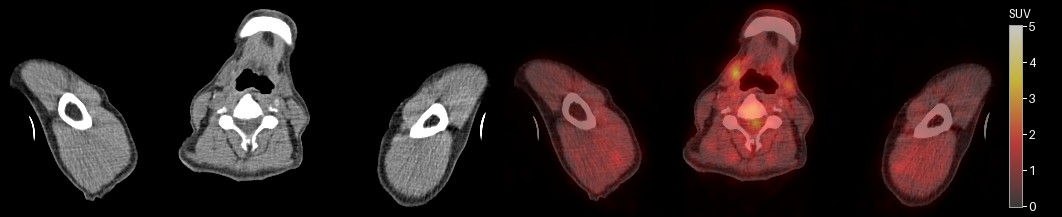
FDG PET/CT, axial view; CT on the left, PET fused with CT on the right.
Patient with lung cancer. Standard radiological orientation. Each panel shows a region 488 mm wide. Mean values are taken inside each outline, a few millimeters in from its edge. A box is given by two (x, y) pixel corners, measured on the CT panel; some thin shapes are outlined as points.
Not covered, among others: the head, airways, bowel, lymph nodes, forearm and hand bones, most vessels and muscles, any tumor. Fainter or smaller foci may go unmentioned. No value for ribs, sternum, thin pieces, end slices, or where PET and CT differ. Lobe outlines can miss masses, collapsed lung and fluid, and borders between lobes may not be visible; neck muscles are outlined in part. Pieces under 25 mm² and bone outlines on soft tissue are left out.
Level of the middle cervical spine.
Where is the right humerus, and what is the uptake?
At (58, 93)-(91, 130); SUVmean about 0.7.
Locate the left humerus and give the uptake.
At (410, 104)-(448, 138); SUVmean about 0.8.
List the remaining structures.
Cervical vertebrae (parts of two levels): (234, 95)-(261, 117) and (219, 107)-(224, 113) and (220, 115)-(230, 120) and outline (265, 117) (267, 118) (267, 120) (268, 121) (269, 120) (273, 120) (274, 118) (274, 119) (276, 120) (276, 123) (275, 123) (273, 126) (265, 126) (264, 128) (260, 129) (258, 133) (254, 135) (254, 142) (256, 143) (256, 146) (255, 146) (253, 149) (252, 149) (252, 144) (250, 142) (246, 143) (245, 144) (245, 149) (243, 148) (242, 146) (242, 143) (243, 142) (243, 138) (242, 137) (242, 135) (240, 134) (236, 129) (234, 128) (225, 128) (224, 126) (220, 125) (220, 120) (224, 120) (225, 121) (231, 120) (231, 123) (233, 124) (233, 125) (235, 127) (236, 127) (236, 128) (238, 129) (243, 135) (244, 135) (245, 139) (246, 140) (251, 140) (252, 139) (252, 137) (254, 136) (255, 132) (256, 132) (257, 131) (257, 129) (259, 128) (260, 124) (261, 124) (263, 122) (263, 120) (265, 119); SUVmean about 2.3